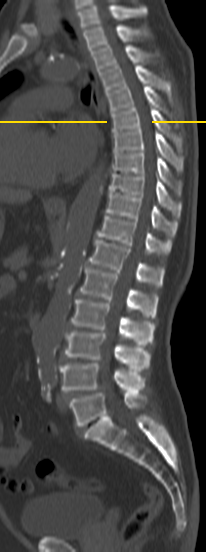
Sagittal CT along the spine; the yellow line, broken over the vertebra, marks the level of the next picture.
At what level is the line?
The line crosses the T6 vertebral body.
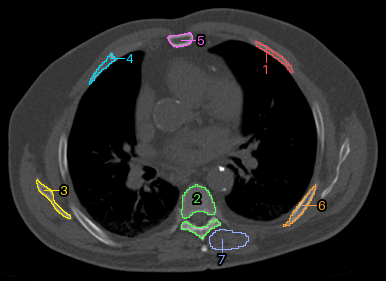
Transverse CT slice, bone window.
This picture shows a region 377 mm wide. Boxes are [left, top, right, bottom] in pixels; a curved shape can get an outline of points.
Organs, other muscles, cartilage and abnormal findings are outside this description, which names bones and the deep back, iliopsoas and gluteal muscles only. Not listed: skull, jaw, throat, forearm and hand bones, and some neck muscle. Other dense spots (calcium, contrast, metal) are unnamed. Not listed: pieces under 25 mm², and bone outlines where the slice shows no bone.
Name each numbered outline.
1: left 4th rib
2: T6 vertebra
3: right scapula
4: right 4th rib
5: sternum
6: left 6th rib
7: left deep back muscles
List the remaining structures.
Part of T5: [202, 246, 206, 251]
Left 5th rib: [313, 104, 323, 148]
Left 7th rib: [218, 210, 226, 221]
Right 5th rib: [59, 136, 66, 180]
Right 6th rib: outline 72,207 89,219 112,241 120,245 109,245 99,240 82,225
Right 7th rib: [166, 212, 181, 231]
Left scapula: outline 346,139 349,152 339,166 336,181 328,193 322,197 322,192 336,175 340,149
Right deep back muscles: [161, 233, 197, 252]